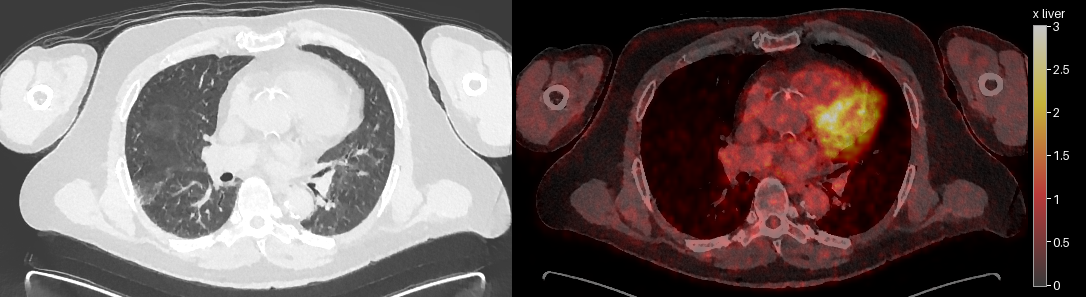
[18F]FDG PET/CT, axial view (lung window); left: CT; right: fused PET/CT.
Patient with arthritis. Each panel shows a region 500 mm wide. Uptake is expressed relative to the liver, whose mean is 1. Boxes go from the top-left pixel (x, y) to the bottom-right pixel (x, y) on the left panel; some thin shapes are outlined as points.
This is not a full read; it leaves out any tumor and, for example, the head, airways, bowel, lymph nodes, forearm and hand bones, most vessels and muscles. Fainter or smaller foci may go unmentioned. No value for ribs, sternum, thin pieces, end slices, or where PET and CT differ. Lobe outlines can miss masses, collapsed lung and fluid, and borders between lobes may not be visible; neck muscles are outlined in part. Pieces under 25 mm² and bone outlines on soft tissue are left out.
Thoracic level.
[{"structure": "left lower lobe", "location": "(301, 181) to (380, 236)", "uptake": "mean uptake 0.3 times the liver's"}, {"structure": "right lower lobe", "location": "(132, 169) to (241, 239)", "uptake": "mean uptake 0.3 times the liver's"}, {"structure": "right middle lobe", "location": "outline (233, 69) (234, 73) (218, 98) (214, 133) (200, 152) (205, 168) (193, 168) (195, 160) (190, 148) (195, 142) (192, 112) (196, 101) and (158, 140) to (189, 173)"}, {"structure": "left upper lobe", "location": "(304, 43) to (395, 196)", "uptake": "mean uptake 0.3 times the liver's"}, {"structure": "right upper lobe", "location": "(124, 54) to (251, 182)", "uptake": "mean uptake 0.2 times the liver's"}, {"structure": "myocardium", "location": "(297, 96) to (350, 141)", "uptake": "mean uptake 2.1 times the liver's"}, {"structure": "left atrium", "location": "(263, 142) to (296, 165)", "uptake": "mean uptake 1.1 times the liver's"}, {"structure": "right atrium", "location": "(228, 79) to (251, 115)", "uptake": "mean uptake 0.7 times the liver's"}, {"structure": "right ventricle", "location": "(277, 69) to (336, 112)", "uptake": "mean uptake 0.9 times the liver's"}, {"structure": "aorta", "location": "(244, 94) to (289, 133) and (285, 187) to (314, 217)", "uptake": "mean uptake 0.7 times the liver's"}, {"structure": "pulmonary artery", "location": "(211, 147) to (253, 172)", "uptake": "mean uptake 0.8 times the liver's"}, {"structure": "left deep back muscles", "location": "(266, 238) to (313, 260)", "uptake": "mean uptake 0.3 times the liver's"}, {"structure": "right deep back muscles", "location": "(208, 238) to (256, 262)", "uptake": "mean uptake 0.3 times the liver's"}, {"structure": "left humerus", "location": "(464, 71) to (487, 94)", "uptake": "mean uptake 0.2 times the liver's"}, {"structure": "right humerus", "location": "(26, 83) to (52, 108)", "uptake": "mean uptake 0.3 times the liver's"}, {"structure": "sternum", "location": "(245, 31) to (283, 51)"}, {"structure": "vertebrae (parts of two levels)", "location": "(224, 178) to (292, 243) and (258, 241) to (264, 256)", "uptake": "mean uptake 0.5 times the liver's"}, {"structure": "right ribs", "location": "(120, 82) to (139, 120) and (117, 159) to (134, 209) and (232, 211) to (240, 222) and outline (226, 228) (230, 229) (224, 238) (215, 240) (210, 246) (178, 251) (171, 245) (174, 239) (188, 241) (209, 235) (213, 235) (214, 239)"}, {"structure": "left ribs", "location": "(388, 84) to (402, 128) and outline (394, 166) (397, 166) (397, 177) (393, 191) (384, 208) (377, 215) (381, 208) (383, 190) and (274, 209) to (280, 217) and outline (283, 224) (294, 226) (300, 233) (303, 230) (333, 239) (337, 244) (328, 248) (311, 245) (294, 237)"}]